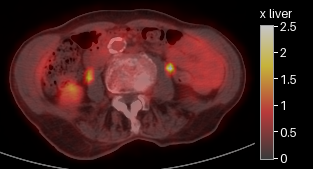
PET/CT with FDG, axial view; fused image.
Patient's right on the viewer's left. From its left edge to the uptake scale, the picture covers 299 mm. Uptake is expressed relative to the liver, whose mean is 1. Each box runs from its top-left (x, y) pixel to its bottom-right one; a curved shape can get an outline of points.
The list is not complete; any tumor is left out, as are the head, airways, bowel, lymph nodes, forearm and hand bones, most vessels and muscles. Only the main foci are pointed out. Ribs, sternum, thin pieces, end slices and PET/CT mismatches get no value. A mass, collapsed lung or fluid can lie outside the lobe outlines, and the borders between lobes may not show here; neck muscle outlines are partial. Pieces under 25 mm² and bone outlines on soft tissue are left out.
Abdomen.
Right kidney: (61, 86) to (83, 105). The aorta is at (108, 38) to (124, 51). The inferior vena cava is at (97, 51) to (108, 64). Left deep back muscles, (140, 109) to (182, 137), mean uptake 0.3 times the liver's. Right deep back muscles (80, 112) to (128, 142): mean uptake 0.3 times the liver's. Left psoas, (157, 62) to (172, 96), mean uptake 0.2 times the liver's. The right psoas is at (88, 71) to (102, 101), mean uptake 0.3 times the liver's. Vertebrae (parts of two levels): (105, 60) to (148, 92) and (138, 95) to (148, 110) and (113, 97) to (118, 106) and (115, 101) to (140, 132).
Further areas of uptake in the abdomen or pelvis: (168, 65) to (172, 70); peak above 2.5 times the liver's mean, the top of the scale.